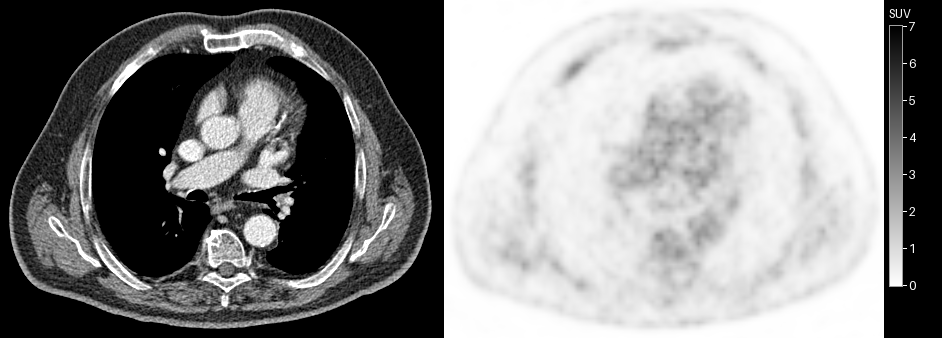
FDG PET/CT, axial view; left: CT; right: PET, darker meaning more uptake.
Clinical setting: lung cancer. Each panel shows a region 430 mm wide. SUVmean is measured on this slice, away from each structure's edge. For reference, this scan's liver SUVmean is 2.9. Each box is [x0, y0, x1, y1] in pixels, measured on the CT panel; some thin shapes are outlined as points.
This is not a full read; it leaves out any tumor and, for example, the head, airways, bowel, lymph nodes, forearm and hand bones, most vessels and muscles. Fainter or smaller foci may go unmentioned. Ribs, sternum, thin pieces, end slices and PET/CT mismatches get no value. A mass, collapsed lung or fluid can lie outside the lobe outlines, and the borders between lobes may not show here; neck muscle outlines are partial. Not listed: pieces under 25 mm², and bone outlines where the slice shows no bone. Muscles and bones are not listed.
The slice passes through the chest.
[{"structure": "left lower lobe", "location": "[268, 201, 348, 274]", "uptake": "SUVmean 0.5, well below the liver"}, {"structure": "right lower lobe", "location": "[98, 198, 210, 277]", "uptake": "SUVmean 0.5, well below the liver"}, {"structure": "right middle lobe", "location": "[208, 56, 231, 77]"}, {"structure": "left upper lobe", "location": "[269, 56, 354, 212]", "uptake": "SUVmean 0.4, well below the liver"}, {"structure": "right upper lobe", "location": "[92, 55, 230, 209]", "uptake": "SUVmean 0.4, well below the liver"}, {"structure": "myocardium", "location": "[295, 115, 299, 123]"}, {"structure": "right atrium", "location": "[197, 100, 211, 120]"}, {"structure": "right ventricle", "location": "[215, 77, 284, 123]", "uptake": "SUVmean 1.8, below the liver"}, {"structure": "aorta", "location": "[201, 117, 237, 148] and [243, 215, 276, 246]", "uptake": "SUVmean 2.2, below the liver"}, {"structure": "pulmonary artery", "location": "outline 254,120 267,123 267,129 251,141 244,160 230,176 202,188 178,182 178,175 198,161 244,143 243,123", "uptake": "SUVmean 2.1, below the liver"}]